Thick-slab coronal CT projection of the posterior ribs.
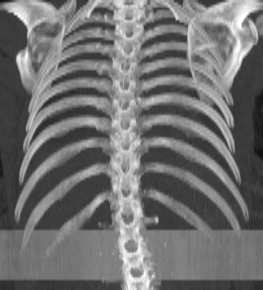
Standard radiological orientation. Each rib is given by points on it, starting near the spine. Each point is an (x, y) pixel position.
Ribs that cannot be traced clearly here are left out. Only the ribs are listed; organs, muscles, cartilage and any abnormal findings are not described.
Right rib 2: (102, 4) (80, 10)
Right rib 3: (100, 18) (79, 23)
Right rib 4: (100, 31) (79, 35)
Right rib 5: (99, 47) (78, 49)
Right rib 6: (97, 65) (76, 66) (55, 76)
Right rib 7: (95, 83) (74, 84) (53, 91)
Right rib 8: (95, 101) (74, 101) (53, 108)
Right rib 9: (95, 122) (74, 123) (54, 130)
Right rib 10: (96, 141) (75, 148) (54, 160)
Right rib 11: (96, 169) (75, 178) (55, 193)
Right rib 12: (97, 200) (78, 220) (60, 236)
Left rib 2: (180, 7)
Left rib 3: (159, 14)
Left rib 4: (159, 30) (179, 29)
Left rib 5: (157, 47) (178, 46)
Left rib 6: (155, 65) (177, 62)
Left rib 7: (154, 82) (175, 80) (194, 85)
Left rib 8: (153, 100) (174, 98) (195, 104)
Left rib 9: (153, 120) (174, 120) (195, 129)
Left rib 10: (154, 141) (175, 145) (196, 155)
Left rib 11: (155, 166) (175, 171) (196, 183)
Left rib 12: (155, 195) (177, 207) (200, 224)